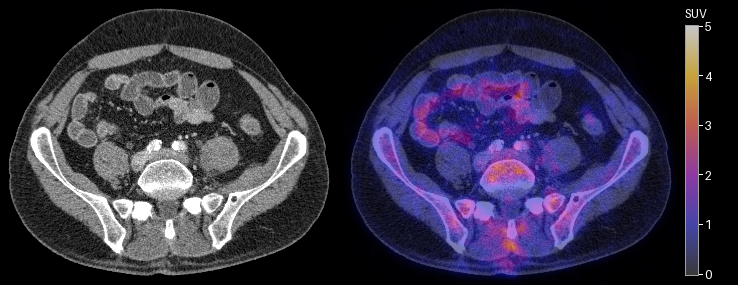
FDG PET/CT, axial view; left: CT; right: fused PET/CT.
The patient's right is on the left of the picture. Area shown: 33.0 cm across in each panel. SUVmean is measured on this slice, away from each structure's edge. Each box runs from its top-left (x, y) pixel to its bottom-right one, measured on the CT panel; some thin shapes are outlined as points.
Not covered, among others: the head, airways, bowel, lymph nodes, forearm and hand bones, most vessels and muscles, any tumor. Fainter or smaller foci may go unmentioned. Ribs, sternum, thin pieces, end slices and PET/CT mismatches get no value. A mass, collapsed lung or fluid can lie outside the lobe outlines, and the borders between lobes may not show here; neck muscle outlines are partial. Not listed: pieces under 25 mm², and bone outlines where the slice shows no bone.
The slice passes through the pelvis.
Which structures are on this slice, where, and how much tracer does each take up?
| Structure | Location | Uptake |
|---|---|---|
| left common iliac artery | (172, 141) to (188, 151) | - |
| right common iliac artery | (146, 140) to (160, 153) | - |
| left iliac vein | (149, 149) to (190, 163) | - |
| right iliac vein | (131, 151) to (146, 170) | - |
| left paraspinal muscles | (177, 220) to (208, 254) | mean SUV 1.1 |
| right paraspinal muscles | (127, 220) to (163, 257) | mean SUV 1.4 |
| left gluteus medius | outline (300, 161) (302, 170) (293, 190) (270, 210) (243, 227) (235, 227) (241, 209) | mean SUV 0.6 |
| right gluteus medius | outline (32, 158) (96, 214) (100, 231) (91, 230) (50, 199) (32, 168) | mean SUV 0.8 |
| left psoas muscle | (200, 137) to (237, 170) | mean SUV 1.0 |
| left iliacus muscle | outline (280, 138) (283, 147) (279, 162) (267, 177) (248, 187) (227, 187) (246, 169) (265, 160) | mean SUV 1.0 |
| right psoas muscle | (95, 143) to (126, 179) | mean SUV 0.8 |
| right iliacus muscle | outline (57, 149) (62, 152) (70, 168) (96, 184) (97, 191) (81, 187) (64, 173) (58, 160) | - |
| left iliac bone | outline (294, 129) (305, 137) (302, 156) (267, 187) (243, 201) (231, 221) (230, 239) (222, 247) (214, 247) (209, 226) (223, 210) (229, 195) (256, 188) (274, 173) (289, 132) | mean SUV 1.5 |
| right iliac bone | outline (41, 126) (49, 131) (54, 156) (63, 176) (81, 191) (105, 198) (111, 213) (125, 229) (120, 253) (104, 242) (103, 225) (91, 204) (66, 187) (38, 159) (30, 137) | mean SUV 1.5 |
| sacrum | (112, 198) to (151, 217) and (184, 194) to (222, 213) | mean SUV 1.9 |
| vertebra | (138, 160) to (193, 191) and (164, 220) to (174, 237) | mean SUV 2.4 |